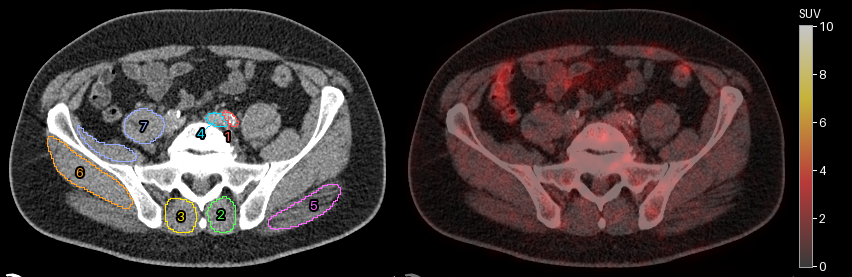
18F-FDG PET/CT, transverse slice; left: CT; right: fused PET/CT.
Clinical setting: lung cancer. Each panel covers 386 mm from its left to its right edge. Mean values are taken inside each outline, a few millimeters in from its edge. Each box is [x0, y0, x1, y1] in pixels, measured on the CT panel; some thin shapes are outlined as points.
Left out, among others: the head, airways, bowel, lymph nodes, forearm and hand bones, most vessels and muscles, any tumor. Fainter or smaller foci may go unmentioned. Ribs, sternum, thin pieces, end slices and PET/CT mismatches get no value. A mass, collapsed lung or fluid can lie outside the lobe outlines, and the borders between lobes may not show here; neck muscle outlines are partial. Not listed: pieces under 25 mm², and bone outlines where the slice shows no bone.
The slice passes through the pelvis.
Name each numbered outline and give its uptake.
1: left iliac artery
2: left deep back muscles, SUVmean about 0.9
3: right deep back muscles, SUVmean about 0.9
4: left iliac vein
5: left gluteus maximus, SUVmean about 0.7
6: right gluteus medius, SUVmean about 1.0
7: right psoas and iliacus, SUVmean about 0.9
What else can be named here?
Right iliac artery: [165, 108, 180, 117]
Right iliac vein: [165, 118, 180, 134]
Right gluteus maximus: [65, 192, 136, 231]; SUVmean about 0.9
Left gluteus medius: outline 341,112 349,122 350,135 343,166 311,184 297,197 274,203 277,187 325,140; SUVmean about 0.9
Left iliacus: outline 313,99 318,99 320,111 312,135 283,157 267,157 265,148 271,142 287,130 301,126; SUVmean about 0.8
Left psoas: [241, 104, 280, 140]; SUVmean about 0.9
Left ilium: outline 324,86 337,87 343,95 327,131 277,181 268,197 262,220 253,228 243,229 240,226 240,207 268,174 271,164 290,160 299,154 315,133; SUVmean about 1.6
Right ilium: outline 60,101 67,106 68,119 76,136 91,152 108,163 133,169 142,188 161,209 161,223 156,228 139,219 131,193 115,174 50,131 46,122 48,112; SUVmean about 1.3
Sacrum: [134, 152, 268, 210] and [200, 219, 205, 227]; SUVmean about 1.5
Vertebra: [169, 123, 231, 151]; SUVmean about 2.0